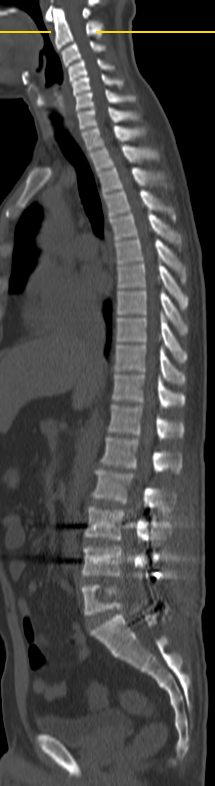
The yellow line on this side view shows where the following axial slice lies.
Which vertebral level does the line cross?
The line runs through the body of C2.
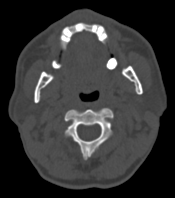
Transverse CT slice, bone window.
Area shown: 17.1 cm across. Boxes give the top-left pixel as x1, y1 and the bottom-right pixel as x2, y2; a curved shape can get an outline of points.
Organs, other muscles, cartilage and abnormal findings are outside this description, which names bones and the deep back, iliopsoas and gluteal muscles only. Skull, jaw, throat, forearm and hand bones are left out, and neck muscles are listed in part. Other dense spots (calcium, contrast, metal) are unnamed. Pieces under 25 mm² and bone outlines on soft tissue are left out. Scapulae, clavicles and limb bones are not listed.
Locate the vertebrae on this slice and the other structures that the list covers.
C2: x1=64 y1=108 x2=112 y2=160.